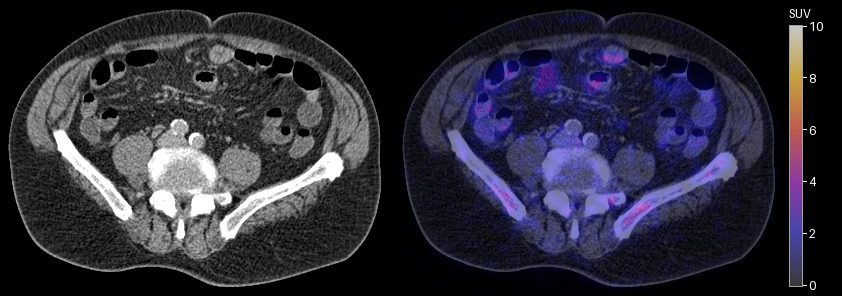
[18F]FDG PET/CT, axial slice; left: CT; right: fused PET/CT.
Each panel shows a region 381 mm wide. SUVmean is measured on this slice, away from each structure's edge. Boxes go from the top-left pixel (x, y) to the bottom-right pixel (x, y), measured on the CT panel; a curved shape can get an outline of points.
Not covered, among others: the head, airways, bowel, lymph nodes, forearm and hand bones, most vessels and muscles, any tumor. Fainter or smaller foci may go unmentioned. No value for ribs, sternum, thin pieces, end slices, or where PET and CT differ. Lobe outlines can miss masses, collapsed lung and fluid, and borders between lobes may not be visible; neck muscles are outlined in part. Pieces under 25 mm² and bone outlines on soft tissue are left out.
The slice passes through the pelvis.
Left iliac artery: (190, 133) to (204, 148). Right iliac artery, (171, 119) to (187, 135), mean SUV 1.3. Left iliac vein at (176, 138) to (185, 144). Right iliac vein at (159, 133) to (172, 146). The left paraspinal muscles are at (186, 219) to (218, 255), mean SUV 0.8. The right paraspinal muscles are at (130, 209) to (173, 249), mean SUV 0.9. The left gluteus medius is at outline (317, 181) (324, 182) (326, 191) (315, 205) (292, 217) (250, 232) (243, 231) (246, 219) (254, 213), mean SUV 0.7. Right gluteus medius outline (66, 165) (84, 176) (101, 193) (107, 209) (94, 205) (71, 181) (65, 172): mean SUV 0.8. Left psoas muscle (219, 149) to (258, 184): mean SUV 0.8. The right psoas muscle is at (113, 135) to (150, 181), mean SUV 0.9. The left pelvic bone is at outline (327, 152) (335, 152) (342, 158) (343, 168) (339, 176) (317, 180) (266, 203) (243, 220) (233, 239) (221, 236) (221, 221) (247, 198) (302, 177), mean SUV 2.2. Right pelvic bone, outline (57, 129) (64, 131) (79, 156) (128, 204) (131, 212) (128, 219) (115, 216) (100, 190) (58, 150) (54, 137), mean SUV 2.1. Vertebrae (parts of two levels): (152, 151) to (170, 174) and (201, 161) to (208, 170) and (149, 190) to (171, 203) and (192, 194) to (231, 211) and (155, 200) to (173, 216) and (192, 204) to (206, 214) and (177, 221) to (183, 237).